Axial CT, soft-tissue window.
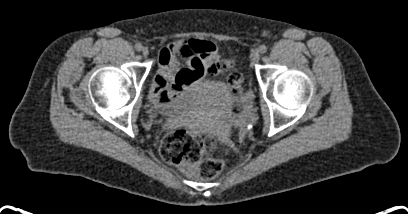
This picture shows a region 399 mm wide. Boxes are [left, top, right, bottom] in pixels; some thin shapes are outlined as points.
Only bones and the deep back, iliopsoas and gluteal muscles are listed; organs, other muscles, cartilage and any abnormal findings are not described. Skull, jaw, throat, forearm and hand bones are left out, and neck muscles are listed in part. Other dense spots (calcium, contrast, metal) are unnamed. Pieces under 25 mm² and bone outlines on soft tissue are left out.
The slice passes through the pelvis.
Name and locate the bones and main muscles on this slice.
The left hip bone around the acetabulum is at [254, 64, 307, 136]. Right hip bone around the acetabulum at outline 133,61 152,63 130,110 133,135 130,136 105,119 97,109 116,106 124,99 127,78 121,67. Coccyx or lowest sacrum: [184, 181, 215, 194]. Left femur: [273, 68, 312, 109]. The right femur is at [88, 66, 130, 111]. The left gluteus maximus is at outline 345,109 349,110 350,117 346,136 290,157 257,176 241,182 231,180 238,167 268,147 329,120. The right gluteus maximus is at outline 56,112 86,121 120,138 167,169 177,180 177,185 165,185 123,160 89,146 68,142 54,128. Left gluteus medius at [319, 70, 346, 120]. Right gluteus medius at [56, 70, 72, 111]. Left gluteus minimus at [308, 64, 327, 114]. The right gluteus minimus is at [68, 80, 90, 111]. The left iliopsoas is at [268, 38, 300, 63]. Right iliopsoas: [102, 37, 133, 59].